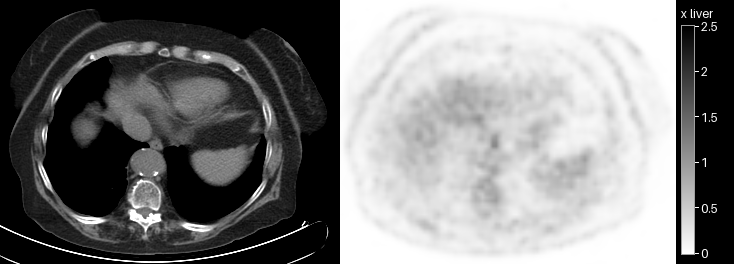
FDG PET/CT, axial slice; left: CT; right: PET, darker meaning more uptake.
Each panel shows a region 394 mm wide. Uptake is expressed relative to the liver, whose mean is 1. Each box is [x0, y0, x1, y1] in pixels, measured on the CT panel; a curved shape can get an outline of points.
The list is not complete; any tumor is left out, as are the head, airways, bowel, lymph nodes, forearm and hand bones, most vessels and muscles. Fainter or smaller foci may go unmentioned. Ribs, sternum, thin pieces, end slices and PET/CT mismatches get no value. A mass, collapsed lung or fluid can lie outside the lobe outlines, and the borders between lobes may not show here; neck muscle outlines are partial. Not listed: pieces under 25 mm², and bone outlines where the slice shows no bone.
Lower chest and upper abdomen.
| Structure | Location | Uptake |
|---|---|---|
| liver | [109, 87, 145, 119] and [72, 119, 97, 142] | - |
| left lower lobe | [164, 138, 265, 221] | mean uptake 0.3 times the liver's |
| right lower lobe | [44, 103, 147, 215] | mean uptake 0.4 times the liver's |
| right middle lobe | [56, 57, 110, 109] | mean uptake 0.3 times the liver's |
| spleen | [191, 145, 245, 184] | mean uptake 0.6 times the liver's |
| right ventricle | [153, 78, 225, 113] | mean uptake 0.5 times the liver's |
| aorta | [130, 149, 165, 175] | mean uptake 0.7 times the liver's |
| inferior vena cava | [122, 113, 151, 139] | mean uptake 0.7 times the liver's |
| left deep back muscles | [150, 225, 181, 238] | mean uptake 0.3 times the liver's |
| right deep back muscles | [105, 223, 140, 237] | mean uptake 0.2 times the liver's |
| vertebra | [131, 180, 160, 210] and [130, 210, 160, 230] | mean uptake 0.7 times the liver's |
| right ribs | [52, 81, 63, 102] and [42, 123, 47, 143] and [37, 159, 51, 190] and outline 64,207 68,211 70,210 86,218 101,218 105,219 105,221 92,223 74,219 63,211 | - |
| left ribs | [234, 65, 247, 78] and [263, 103, 270, 126] and [265, 143, 271, 162] and [245, 181, 265, 207] and [180, 222, 210, 230] | - |